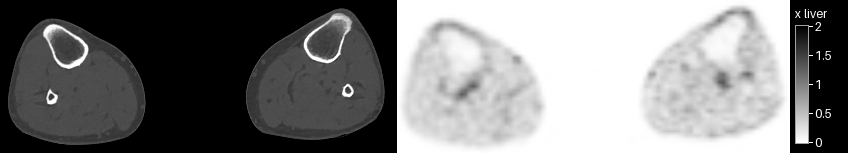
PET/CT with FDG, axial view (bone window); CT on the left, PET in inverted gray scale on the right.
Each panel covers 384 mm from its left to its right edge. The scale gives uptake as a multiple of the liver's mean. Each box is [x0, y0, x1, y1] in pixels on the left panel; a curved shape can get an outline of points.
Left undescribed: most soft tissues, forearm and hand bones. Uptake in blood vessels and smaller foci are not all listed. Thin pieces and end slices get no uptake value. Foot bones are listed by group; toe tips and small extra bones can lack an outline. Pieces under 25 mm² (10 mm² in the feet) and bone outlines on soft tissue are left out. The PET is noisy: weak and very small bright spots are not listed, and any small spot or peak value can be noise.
Lower legs.
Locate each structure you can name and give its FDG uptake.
The left fibula is at [342, 82, 353, 96]. Right fibula: [45, 88, 57, 104]. Left tibia, [303, 11, 351, 63], about 0.1 x liver. Right tibia [42, 22, 89, 69]: about 0.1 x liver.